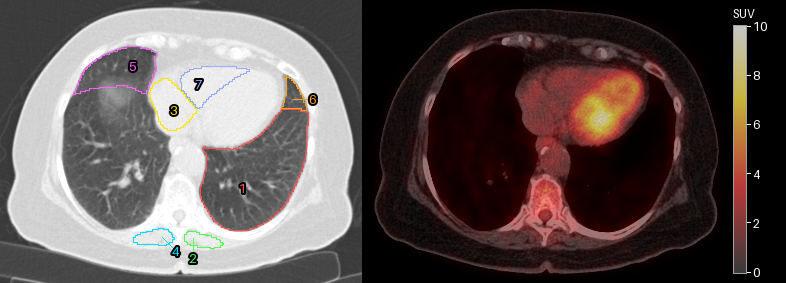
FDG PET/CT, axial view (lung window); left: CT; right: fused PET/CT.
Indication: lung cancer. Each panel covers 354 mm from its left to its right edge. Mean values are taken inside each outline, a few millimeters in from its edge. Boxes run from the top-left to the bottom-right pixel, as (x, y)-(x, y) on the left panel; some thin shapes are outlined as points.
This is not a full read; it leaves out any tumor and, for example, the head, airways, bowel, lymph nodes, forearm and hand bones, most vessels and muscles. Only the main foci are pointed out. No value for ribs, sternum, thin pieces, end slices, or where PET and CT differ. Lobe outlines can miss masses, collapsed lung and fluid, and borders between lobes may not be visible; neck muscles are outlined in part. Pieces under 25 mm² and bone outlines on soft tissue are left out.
Chest.
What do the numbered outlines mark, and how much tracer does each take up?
1: left lower lobe, SUVmean 0.5
2: left deep back muscles, SUVmean 1.0
3: right atrium, SUVmean 1.8
4: right deep back muscles, SUVmean 0.9
5: right middle lobe, SUVmean 0.5
6: left upper lobe
7: right ventricle, SUVmean 2.0
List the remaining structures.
Right lower lobe: (63, 86)-(169, 228); SUVmean 0.7
Myocardium: outline (250, 71) (265, 72) (274, 78) (277, 102) (273, 111) (262, 127) (245, 141) (236, 144) (210, 141) (200, 128) (201, 108) (212, 95); SUVmean 3.8
Left ventricle: (210, 78)-(271, 130); SUVmean 6.1
Aorta: (175, 143)-(205, 176); SUVmean 1.9
Inferior vena cava: (157, 117)-(177, 133)
Vertebrae (parts of two levels): (160, 175)-(205, 231) and (166, 225)-(191, 241); SUVmean 3.6
Right ribs: (83, 51)-(103, 68) and (60, 94)-(68, 114) and (58, 157)-(80, 213) and (134, 205)-(162, 230)
Left ribs: (281, 65)-(297, 79) and (307, 98)-(314, 113) and (307, 138)-(313, 161) and outline (198, 208) (213, 225) (230, 232) (254, 231) (285, 213) (273, 227) (263, 233) (254, 238) (241, 239) (207, 230) (196, 214)